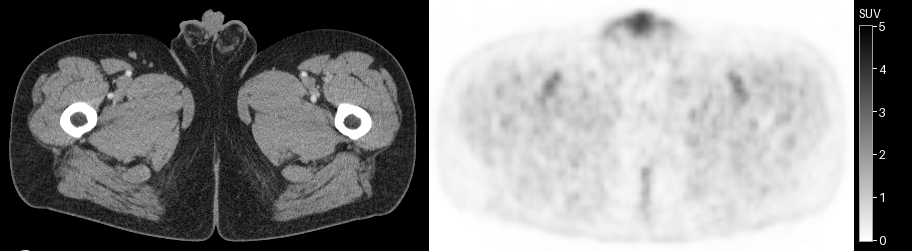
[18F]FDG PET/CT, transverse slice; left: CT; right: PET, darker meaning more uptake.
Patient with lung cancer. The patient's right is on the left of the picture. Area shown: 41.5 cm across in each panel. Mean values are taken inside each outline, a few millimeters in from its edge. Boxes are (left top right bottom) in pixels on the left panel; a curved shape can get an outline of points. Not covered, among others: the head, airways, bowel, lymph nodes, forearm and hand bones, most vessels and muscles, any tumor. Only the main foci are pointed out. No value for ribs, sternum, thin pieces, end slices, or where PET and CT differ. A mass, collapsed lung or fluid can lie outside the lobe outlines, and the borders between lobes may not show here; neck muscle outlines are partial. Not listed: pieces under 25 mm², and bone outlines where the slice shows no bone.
Level of the upper thighs, below the pelvic bones.
[{"structure": "left gluteus maximus", "location": "(284 153 367 214)", "uptake": "SUVmean about 0.6"}, {"structure": "right gluteus maximus", "location": "(61 152 158 215)", "uptake": "SUVmean about 0.6"}, {"structure": "left femur", "location": "(335 103 371 139)", "uptake": "SUVmean about 0.9"}, {"structure": "right femur", "location": "(60 102 96 137)", "uptake": "SUVmean about 0.9"}]